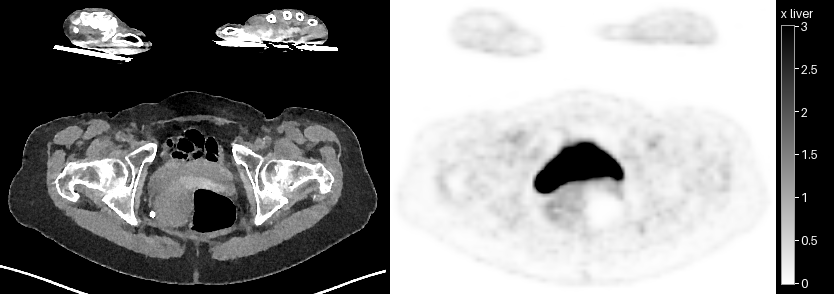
[18F]FDG PET/CT, transverse slice; CT on the left, PET in inverted gray scale on the right.
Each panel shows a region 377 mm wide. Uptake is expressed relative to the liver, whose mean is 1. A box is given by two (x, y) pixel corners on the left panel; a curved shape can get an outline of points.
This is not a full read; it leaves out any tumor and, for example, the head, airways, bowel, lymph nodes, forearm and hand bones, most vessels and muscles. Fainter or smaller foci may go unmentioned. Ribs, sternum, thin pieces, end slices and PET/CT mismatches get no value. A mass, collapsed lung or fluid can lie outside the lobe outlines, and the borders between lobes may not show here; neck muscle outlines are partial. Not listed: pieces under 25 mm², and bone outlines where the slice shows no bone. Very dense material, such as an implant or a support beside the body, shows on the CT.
The slice passes through the pelvis.
| Structure | Location | Uptake |
|---|---|---|
| urinary bladder | (207, 167)-(231, 180) and (190, 167)-(203, 172) | - |
| left femoral artery | (263, 136)-(270, 143) | - |
| right femoral artery | (116, 133)-(122, 140) | - |
| left femoral vein | (254, 138)-(264, 147) | - |
| right femoral vein | (125, 135)-(133, 143) | - |
| left gluteus maximus | outline (320, 201) (329, 201) (330, 206) (319, 220) (272, 246) (232, 258) (219, 258) (214, 252) (219, 242) (272, 227) | mean uptake 0.2 times the liver's |
| right gluteus maximus | outline (60, 204) (104, 216) (131, 232) (175, 242) (178, 252) (170, 257) (157, 257) (123, 246) (72, 220) | mean uptake 0.2 times the liver's |
| left iliopsoas | (276, 138)-(301, 155) | mean uptake 0.3 times the liver's |
| right iliopsoas | (89, 138)-(115, 154) | mean uptake 0.4 times the liver's |
| left acetabulum, superior pubic ramus and ischium | outline (233, 144) (240, 144) (260, 155) (263, 162) (259, 182) (285, 195) (285, 205) (260, 225) (255, 223) (258, 207) (252, 183) (246, 169) (233, 159) | mean uptake 0.4 times the liver's |
| right acetabulum, superior pubic ramus and ischium | outline (149, 143) (157, 144) (156, 154) (140, 169) (133, 195) (136, 223) (131, 225) (109, 208) (103, 197) (131, 180) (126, 155) | mean uptake 0.4 times the liver's |
| left femur | (261, 158)-(334, 194) | mean uptake 0.3 times the liver's |
| right femur | (55, 158)-(127, 202) | mean uptake 0.3 times the liver's |
On PET there is increased uptake at (144, 142)-(233, 193), in or next to the urinary bladder (peak over 3 x liver, where the scale ends). The bladder's area of uptake on PET is larger than its outline on the CT.